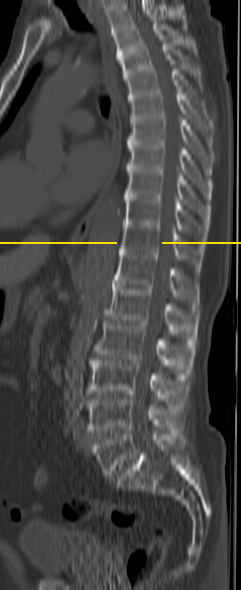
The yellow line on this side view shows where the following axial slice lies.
The line crosses the T11 vertebral body.
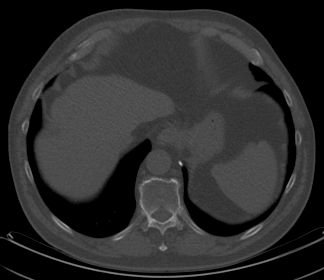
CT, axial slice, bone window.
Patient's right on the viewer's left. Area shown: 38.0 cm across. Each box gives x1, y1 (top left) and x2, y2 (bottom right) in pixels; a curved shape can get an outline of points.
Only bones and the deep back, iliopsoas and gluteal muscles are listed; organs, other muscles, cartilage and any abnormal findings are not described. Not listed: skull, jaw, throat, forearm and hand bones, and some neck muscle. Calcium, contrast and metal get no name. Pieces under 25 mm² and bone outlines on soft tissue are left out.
Labeled structures:
- Part of T10: x1=159 y1=245 x2=166 y2=250
- T11 vertebra: x1=140 y1=178 x2=181 y2=234
- Left 7th rib: x1=284 y1=90 x2=291 y2=106
- Left 8th rib: x1=296 y1=131 x2=301 y2=144
- Left 9th rib: x1=285 y1=174 x2=295 y2=193
- Left 10th rib: x1=240 y1=224 x2=262 y2=239
- Left 11th rib: x1=181 y1=211 x2=204 y2=234
- Right 7th rib: x1=32 y1=83 x2=41 y2=100
- Right 8th rib: x1=22 y1=120 x2=27 y2=133
- Right 9th rib: x1=25 y1=161 x2=32 y2=182
- Right 10th rib: x1=51 y1=215 x2=72 y2=233
- Right 11th rib: x1=112 y1=225 x2=132 y2=240
- Left deep back muscles: x1=168 y1=232 x2=216 y2=253
- Right deep back muscles: x1=108 y1=232 x2=157 y2=254